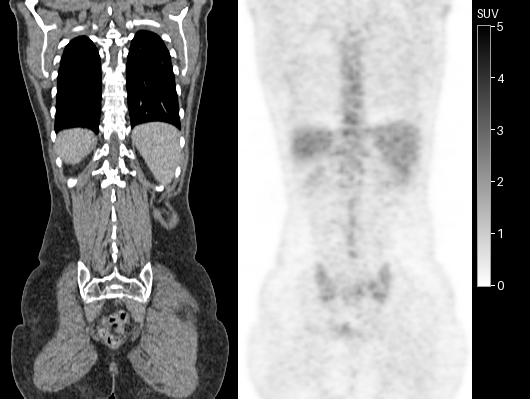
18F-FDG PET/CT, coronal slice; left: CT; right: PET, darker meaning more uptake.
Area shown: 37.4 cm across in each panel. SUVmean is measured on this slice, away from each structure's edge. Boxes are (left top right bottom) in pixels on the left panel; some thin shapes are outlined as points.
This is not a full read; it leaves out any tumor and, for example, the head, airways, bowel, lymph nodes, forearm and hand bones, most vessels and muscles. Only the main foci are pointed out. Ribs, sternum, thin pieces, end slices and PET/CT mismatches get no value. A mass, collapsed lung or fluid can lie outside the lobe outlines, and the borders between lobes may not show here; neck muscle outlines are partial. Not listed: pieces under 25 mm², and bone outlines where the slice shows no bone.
The plane lies in the back part of the trunk.
Anatomy and uptake:
- Liver: (55 129 96 164); SUVmean 2.0
- Left lower lobe: (126 30 179 128); SUVmean 0.6
- Right lower lobe: (55 45 101 134); SUVmean 0.6
- Right upper lobe: (63 36 92 51)
- Spleen: (132 122 178 183); SUVmean 1.7
- Left deep back muscles: (116 176 150 272) and (113 4 131 29); SUVmean 0.6
- Right deep back muscles: (74 185 111 274) and (90 7 108 33); SUVmean 0.6
- Left gluteus maximus: (132 268 196 396); SUVmean 0.6
- Right gluteus maximus: (36 264 93 389); SUVmean 0.5
- Left ilium: (140 262 151 297); SUVmean 1.6
- Right ilium: (77 260 89 297); SUVmean 1.6
- Sacrum: outline 113,259 115,259 115,269 118,273 120,272 121,275 128,279 134,277 145,288 143,290 145,301 138,301 128,295 99,297 91,301 83,299 85,295 83,288 87,286 93,277 101,279 113,271; SUVmean 1.6
- Left scapula: outline 183,7 186,7 185,14 181,21 181,31 185,41 186,52 186,68 184,74 182,71 185,66 185,54 183,39 179,31 179,24 176,21 171,20 168,16 178,15
- Right scapula: outline 26,0 36,0 33,8 39,18 44,24 53,24 54,26 55,24 56,26 56,29 55,27 47,32 45,39 43,70 46,71 47,76 44,76 41,66 44,34 32,11 26,5; SUVmean 0.8
- Vertebrae (parts of 16 levels): (108 7 111 14) and (109 21 114 27) and (125 21 131 29) and (92 24 96 29) and (105 28 120 36) and (116 37 126 44) and (97 39 111 48) and (105 49 108 65) and (118 52 121 66) and (104 67 122 80) and (104 82 123 95) and (104 97 125 110) and (102 111 125 125) and (104 126 125 139) and (102 144 107 154) and (120 144 126 154) and (119 159 134 175) and (92 161 120 184) and (101 180 104 186) and (121 180 125 186) and (111 189 115 201) and (112 206 115 220) and (112 225 115 237) and (112 242 117 250); SUVmean 1.7
- Right ribs: (73 26 82 31) and (90 36 97 40) and (57 39 67 48) and (99 49 103 57) and (54 56 58 65) and (102 64 104 70) and (52 71 56 80) and (51 88 54 96) and (50 107 54 117) and (99 126 101 132) and (51 131 54 141) and (94 150 101 158) and (55 159 59 168) and (67 180 74 186)
- Left ribs: (134 19 159 25) and (127 34 132 40) and (163 36 170 42) and (122 47 127 57) and (170 49 176 57) and (122 64 124 70) and (174 66 178 74) and (177 86 179 95) and (179 109 183 117) and (126 127 129 132) and (180 139 183 147) and (126 150 132 158) and (175 169 179 175) and (157 185 162 190)